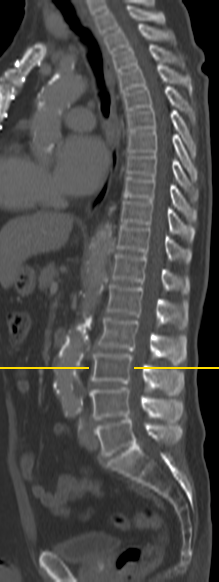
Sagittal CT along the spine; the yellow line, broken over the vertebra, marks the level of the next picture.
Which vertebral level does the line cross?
The slice is at L3.
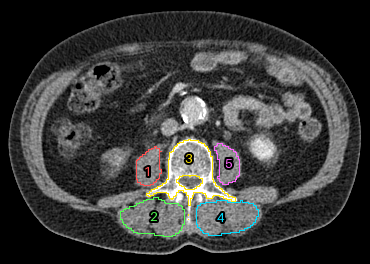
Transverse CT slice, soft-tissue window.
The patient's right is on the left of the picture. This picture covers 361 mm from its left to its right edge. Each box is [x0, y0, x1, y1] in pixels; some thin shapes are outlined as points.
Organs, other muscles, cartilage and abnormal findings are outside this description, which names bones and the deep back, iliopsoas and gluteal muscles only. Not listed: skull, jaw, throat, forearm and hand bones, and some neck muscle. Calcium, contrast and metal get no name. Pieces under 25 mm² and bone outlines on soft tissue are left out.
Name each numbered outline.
1: right psoas
2: right deep back muscles
3: L3 vertebra
4: left deep back muscles
5: left psoas